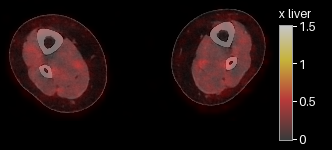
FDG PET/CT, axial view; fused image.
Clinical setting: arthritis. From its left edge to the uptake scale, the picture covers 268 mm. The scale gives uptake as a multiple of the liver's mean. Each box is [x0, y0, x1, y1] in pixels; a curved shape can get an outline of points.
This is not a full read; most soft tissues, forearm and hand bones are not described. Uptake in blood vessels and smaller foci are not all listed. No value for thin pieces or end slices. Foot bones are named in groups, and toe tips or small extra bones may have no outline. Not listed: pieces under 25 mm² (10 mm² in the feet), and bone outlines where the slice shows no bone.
Lower legs.
Left fibula at [226, 57, 237, 69]. Right fibula: [39, 64, 52, 77]. Left tibia [211, 21, 234, 46]: mean uptake 0.1 times the liver's. Right tibia, [37, 27, 62, 54], mean uptake 0.1 times the liver's.